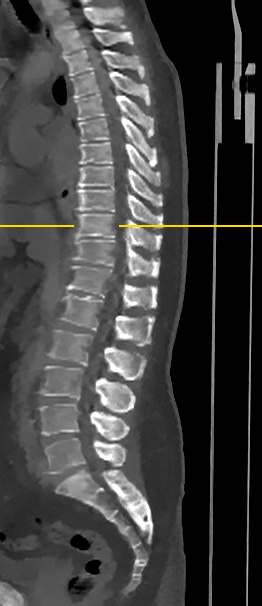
Sagittal CT along the spine; the yellow line, broken over the vertebra, marks the level of the next picture.
The slice is at T10.
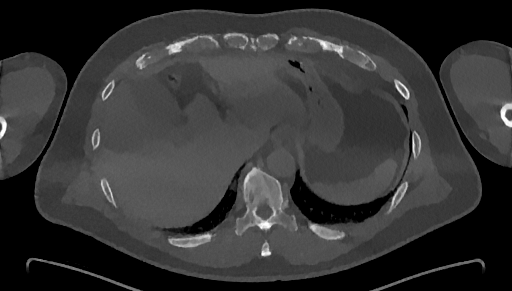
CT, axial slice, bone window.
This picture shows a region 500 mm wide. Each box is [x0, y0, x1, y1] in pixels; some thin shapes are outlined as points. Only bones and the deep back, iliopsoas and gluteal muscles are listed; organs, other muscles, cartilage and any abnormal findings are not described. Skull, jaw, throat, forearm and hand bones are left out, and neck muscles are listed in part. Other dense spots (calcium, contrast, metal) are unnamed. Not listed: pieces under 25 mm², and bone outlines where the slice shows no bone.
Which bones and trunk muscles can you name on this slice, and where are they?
| Structure | Location |
|---|---|
| part of T9 | [262, 244, 269, 256] |
| T10 vertebra | [236, 168, 297, 234] |
| left 6th rib | [352, 50, 376, 69] |
| left 7th rib | [394, 79, 408, 98] |
| left 8th rib | [412, 130, 420, 158] |
| left 9th rib | [388, 183, 407, 212] |
| left 10th rib | [309, 224, 344, 239] |
| right 6th rib | [135, 53, 145, 68] |
| right 7th rib | [101, 79, 114, 100] |
| right 8th rib | [92, 129, 99, 149] |
| right 9th rib | [101, 179, 116, 208] |
| right 10th rib | [169, 233, 214, 246] |
| sternum | [245, 38, 260, 50] |
| left humerus | [500, 102, 511, 127] |
| right humerus | [0, 115, 6, 139] |
| left deep back muscles | [271, 227, 331, 260] |
| right deep back muscles | [201, 229, 260, 262] |